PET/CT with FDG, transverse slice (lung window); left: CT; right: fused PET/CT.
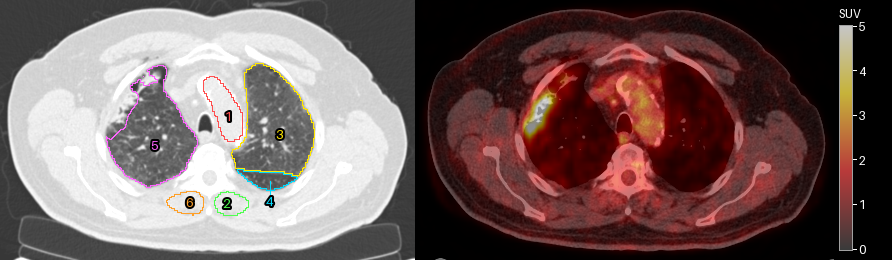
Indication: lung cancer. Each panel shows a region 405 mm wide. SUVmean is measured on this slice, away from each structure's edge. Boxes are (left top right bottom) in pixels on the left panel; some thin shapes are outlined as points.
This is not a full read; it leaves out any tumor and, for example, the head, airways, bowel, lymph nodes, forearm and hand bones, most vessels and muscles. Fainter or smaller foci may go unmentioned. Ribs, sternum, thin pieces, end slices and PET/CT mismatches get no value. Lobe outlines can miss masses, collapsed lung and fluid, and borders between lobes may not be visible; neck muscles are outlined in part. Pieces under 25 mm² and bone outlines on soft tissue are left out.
Chest.
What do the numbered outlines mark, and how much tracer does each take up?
1: aorta, SUVmean 2.4
2: left deep back muscles, SUVmean 1.1
3: left upper lobe, SUVmean 0.8
4: left lower lobe
5: right upper lobe, SUVmean 0.9
6: right deep back muscles, SUVmean 1.3
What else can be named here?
Left scapula: outline 339,162 349,164 350,170 339,174 326,194 302,207 296,214 295,222 277,224 278,219 322,194 331,185
Right scapula: outline 68,146 75,146 80,150 80,171 90,188 111,206 123,212 125,219 105,213 104,203 81,179 77,170 77,160 64,152
Sternum: (181 44 234 64)
Vertebrae (parts of two levels): (200 143 217 150) and (178 148 236 196) and (207 206 211 213)
Right ribs: (114 66 142 99) and (97 134 105 159) and (174 163 193 185) and (110 172 140 195)
Left ribs: (246 46 294 84) and (315 122 322 150) and (227 161 234 176) and (284 171 311 196)
A focus of increased uptake lies in the chest, right of the midline, next to the right upper lobe, at (107 97 130 133); peak above SUV 5, the top of the scale.